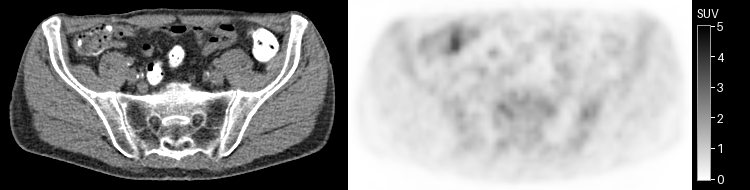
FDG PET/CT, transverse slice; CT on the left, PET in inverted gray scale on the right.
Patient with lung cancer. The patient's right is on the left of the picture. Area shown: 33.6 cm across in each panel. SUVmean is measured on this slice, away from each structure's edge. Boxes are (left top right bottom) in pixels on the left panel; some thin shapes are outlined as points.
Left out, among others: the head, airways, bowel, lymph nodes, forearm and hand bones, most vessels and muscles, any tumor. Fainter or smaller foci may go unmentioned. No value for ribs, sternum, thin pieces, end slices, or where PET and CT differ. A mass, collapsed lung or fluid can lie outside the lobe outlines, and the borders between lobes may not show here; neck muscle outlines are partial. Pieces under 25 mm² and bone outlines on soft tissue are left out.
Pelvis.
The left iliac artery is at (213 59 218 66). The right iliac artery is at (127 57 132 66). Left iliac vein: (210 70 223 84). Right iliac vein: (127 68 137 81). Left deep back muscles at (185 156 207 169). Right deep back muscles: (145 154 171 167). The left gluteus maximus is at outline 302,121 311,122 311,129 295,143 235,166 225,166 227,159 248,141 277,133, SUVmean 0.5. The right gluteus maximus is at outline 36,113 94,134 118,151 129,166 107,163 89,153 51,143 36,129 33,123, SUVmean 0.6. Left gluteus medius, outline 312,45 320,48 324,59 323,89 317,103 277,126 248,133 256,114 301,78 309,64, SUVmean 0.7. Right gluteus medius (24 56 100 127): SUVmean 0.6. The left gluteus minimus is at (281 48 306 89). Right gluteus minimus at (41 39 66 86). Left iliopsoas, (218 34 288 89), SUVmean 0.8. Right iliopsoas, (64 53 127 90), SUVmean 0.8. Left ilium outline 293,14 306,21 294,72 258,105 237,146 219,157 235,91 258,91 275,80 287,56: SUVmean 1.4. Right ilium, outline 53,16 60,19 61,53 69,72 91,90 117,94 117,104 134,147 131,150 134,157 128,157 113,144 96,108 53,66 42,29 42,24, SUVmean 1.2. The sacrum is at (118 84 234 160), SUVmean 1.2.